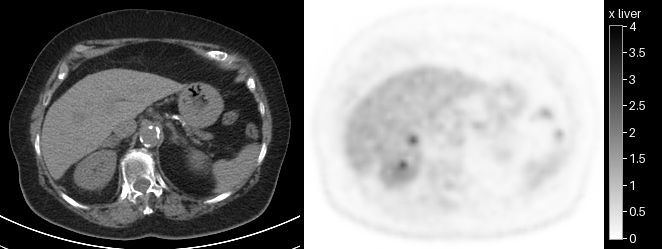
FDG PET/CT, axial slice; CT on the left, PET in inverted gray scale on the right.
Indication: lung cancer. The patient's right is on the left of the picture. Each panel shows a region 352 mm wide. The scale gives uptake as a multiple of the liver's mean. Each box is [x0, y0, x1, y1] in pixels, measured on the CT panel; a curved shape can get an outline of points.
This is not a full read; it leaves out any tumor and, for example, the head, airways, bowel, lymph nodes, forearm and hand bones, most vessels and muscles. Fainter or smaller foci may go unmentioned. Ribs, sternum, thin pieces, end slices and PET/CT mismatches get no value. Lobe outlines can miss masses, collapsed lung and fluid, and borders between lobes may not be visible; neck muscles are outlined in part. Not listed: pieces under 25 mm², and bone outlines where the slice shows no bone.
The slice passes through the abdomen.
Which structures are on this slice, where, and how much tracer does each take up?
| Structure | Location | Uptake |
|---|---|---|
| left adrenal | [168, 123, 183, 143] | - |
| right adrenal | [104, 136, 121, 145] | - |
| right kidney | [74, 149, 116, 189] | about 1.3 x liver |
| liver | [41, 68, 182, 179] | here 1.0 times the whole liver's mean |
| spleen | [213, 144, 258, 191] and [191, 151, 205, 167] | about 0.6 x liver |
| stomach with its contents | [178, 82, 223, 129] | about 0.6 x liver |
| aorta | [140, 126, 159, 145] | about 0.7 x liver |
| IVC | [113, 118, 136, 138] | about 0.8 x liver |
| left paraspinal muscles | [154, 196, 195, 217] | about 0.2 x liver |
| right paraspinal muscles | [97, 202, 142, 224] | about 0.4 x liver |
| vertebrae (parts of two levels) | [122, 152, 161, 202] and [144, 207, 151, 213] | about 0.7 x liver |
| right ribs | [59, 74, 63, 78] and [35, 136, 39, 154] and [119, 188, 127, 199] and [62, 193, 86, 209] | - |
| left ribs | [247, 79, 254, 89] and [260, 103, 264, 113] and [258, 144, 266, 162] and [158, 178, 166, 187] and [206, 192, 229, 204] | - |
Increased uptake in or close to the right kidney lies at [96, 162, 101, 168]; up to 2.5 x liver.
Focal uptake over the right adrenal, at [107, 137, 111, 142]: up to 2.4 x liver.